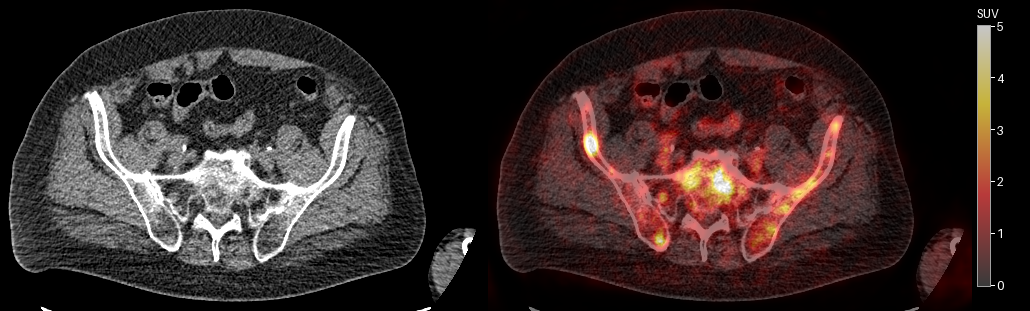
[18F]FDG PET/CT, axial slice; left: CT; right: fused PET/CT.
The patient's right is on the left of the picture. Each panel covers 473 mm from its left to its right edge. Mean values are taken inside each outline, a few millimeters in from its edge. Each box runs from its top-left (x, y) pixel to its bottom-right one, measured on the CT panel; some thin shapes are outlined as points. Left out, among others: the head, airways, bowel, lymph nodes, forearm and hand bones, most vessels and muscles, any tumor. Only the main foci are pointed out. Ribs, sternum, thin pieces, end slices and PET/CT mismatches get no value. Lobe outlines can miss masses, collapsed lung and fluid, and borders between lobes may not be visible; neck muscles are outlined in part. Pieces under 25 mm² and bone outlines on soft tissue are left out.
Pelvic level.
The right iliac artery is at (166, 136) to (185, 150). The left iliac vein is at (249, 145) to (274, 169), SUVmean about 1.6. The right iliac vein is at (169, 150) to (185, 164). Left deep back muscles (223, 235) to (250, 267): SUVmean about 0.8. Right deep back muscles, (183, 232) to (210, 263), SUVmean about 0.5. Left gluteus maximus, (288, 230) to (365, 261), SUVmean about 0.4. Right gluteus maximus (54, 213) to (148, 252): SUVmean about 0.3. Left gluteus medius (295, 139) to (385, 237): SUVmean about 0.4. The right gluteus medius is at (49, 115) to (137, 221), SUVmean about 0.5. Left gluteus minimus outline (355, 124) (367, 128) (371, 140) (353, 175) (342, 186) (326, 194) (326, 188) (345, 167) (349, 136): SUVmean about 0.6. Right gluteus minimus outline (81, 107) (90, 111) (94, 143) (110, 172) (98, 167) (87, 154) (83, 125) (78, 114): SUVmean about 0.8. Left iliopsoas (275, 108) to (345, 183): SUVmean about 0.6. Right iliopsoas, (107, 107) to (168, 170), SUVmean about 0.4. The left ilium is at outline (348, 115) (354, 115) (355, 120) (349, 134) (343, 171) (307, 204) (292, 224) (281, 251) (261, 262) (253, 251) (256, 232) (265, 218) (288, 202) (292, 192) (290, 184) (307, 186) (324, 174), SUVmean about 2.0. Right ilium, outline (93, 91) (102, 100) (109, 145) (115, 156) (133, 172) (149, 173) (148, 180) (155, 196) (177, 223) (181, 239) (175, 251) (167, 251) (150, 237) (146, 221) (126, 184) (98, 154) (95, 120) (86, 96) (87, 92), SUVmean about 1.5 away from the focus. The sacrum is at (150, 150) to (291, 226) and outline (202, 212) (216, 230) (231, 221) (233, 215) (237, 215) (240, 218) (240, 231) (225, 231) (216, 248) (212, 246) (212, 235) (206, 229) (193, 226) (193, 220), SUVmean about 1.4 outside the focus.
A focus of increased uptake lies in the right ilium, at (97, 135) to (108, 153); peak over SUV 5, where the scale ends. Focal uptake in the sacrum, at (225, 169) to (243, 194): peak over SUV 5, where the scale ends.